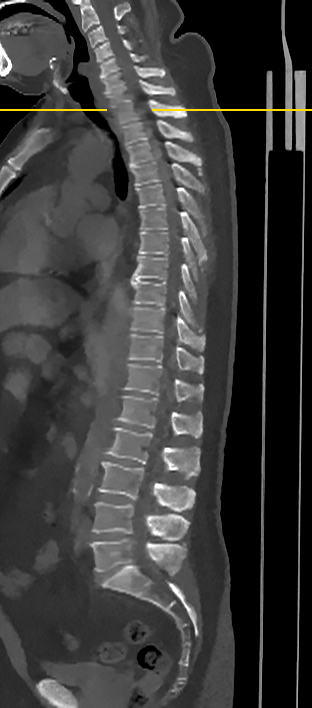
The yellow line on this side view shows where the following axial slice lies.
The slice is at T1.
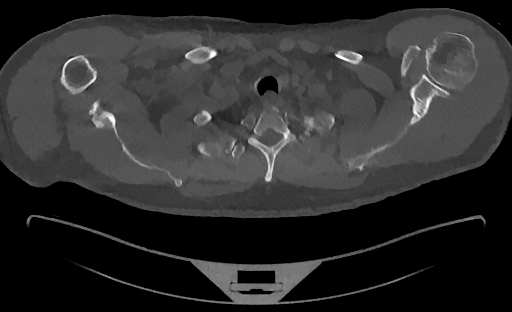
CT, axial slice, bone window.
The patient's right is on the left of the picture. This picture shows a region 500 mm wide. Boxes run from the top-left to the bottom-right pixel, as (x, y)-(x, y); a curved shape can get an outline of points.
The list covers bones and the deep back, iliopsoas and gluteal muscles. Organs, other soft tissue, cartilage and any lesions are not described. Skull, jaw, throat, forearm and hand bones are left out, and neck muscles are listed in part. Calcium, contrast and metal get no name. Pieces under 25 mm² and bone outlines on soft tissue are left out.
Anatomy:
T1 vertebra: outline (273, 109) (277, 110) (294, 140) (277, 153) (271, 182) (265, 182) (269, 168) (267, 160) (260, 149) (250, 145) (249, 138) (272, 147) (284, 137) (274, 129) (267, 129) (260, 135) (253, 131) (261, 113)
Part of T2: (232, 144)-(244, 159)
Left 1st rib: (285, 112)-(334, 130)
Right 1st rib: (194, 110)-(210, 124) and (243, 117)-(254, 126)
Right 2nd rib: (197, 139)-(235, 155)
Left clavicle: (333, 49)-(361, 63)
Right clavicle: (186, 44)-(221, 63)
Left humerus: (424, 31)-(478, 89)
Right humerus: (60, 54)-(97, 94)
Left scapula: outline (424, 72) (431, 80) (446, 87) (449, 96) (436, 97) (423, 119) (411, 125) (401, 140) (376, 154) (363, 168) (351, 168) (351, 158) (399, 137) (413, 112) (410, 89) and (402, 44)-(420, 77)
Right scapula: outline (96, 100) (100, 100) (103, 108) (114, 115) (117, 134) (136, 160) (168, 170) (182, 183) (176, 186) (165, 172) (133, 162) (114, 132) (96, 128) (89, 112)
Left deep back muscles: (277, 147)-(307, 178)
Right deep back muscles: (232, 150)-(265, 178)